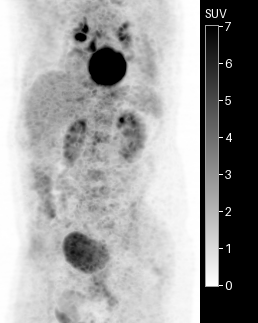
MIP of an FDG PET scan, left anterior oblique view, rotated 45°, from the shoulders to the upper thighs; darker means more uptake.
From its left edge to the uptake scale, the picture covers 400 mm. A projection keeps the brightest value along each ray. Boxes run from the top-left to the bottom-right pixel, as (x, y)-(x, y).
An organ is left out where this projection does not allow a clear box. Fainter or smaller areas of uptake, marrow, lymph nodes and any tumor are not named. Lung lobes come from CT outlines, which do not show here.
Visible uptake, head to foot:
- Heart: (60, 41)-(127, 95); peak above the display maximum of SUV 7
- Liver: (22, 71)-(100, 164); around SUV 2.4 as projected
- Spleen: (117, 82)-(163, 120); around SUV 2.0 as projected
- Left kidney: (111, 108)-(149, 164); peak above the display maximum of SUV 7
- Right kidney: (58, 112)-(95, 169); SUV up to 6.5 here
Increased uptake in the chest covers (68, 16)-(108, 63) (peak above the display maximum of SUV 7). Increased uptake in the left lung field, in or next to the upper lobe of the left lung covers (115, 21)-(132, 50) (SUV up to 6.6 here). There is a focus of increased uptake in the chest, left of the midline (SUV up to 3.7 here), at (125, 54)-(134, 62). A focus of increased uptake lies in the chest, left of the midline, at (110, 0)-(122, 5); SUV up to 3.4 here.
There is also increased uptake at (62, 231)-(103, 272) on this projection (SUV up to 6.6 here).